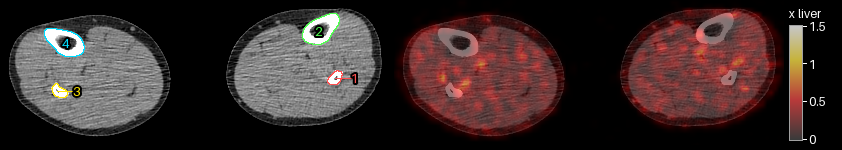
[18F]FDG PET/CT, axial slice; CT on the left, PET fused with CT on the right.
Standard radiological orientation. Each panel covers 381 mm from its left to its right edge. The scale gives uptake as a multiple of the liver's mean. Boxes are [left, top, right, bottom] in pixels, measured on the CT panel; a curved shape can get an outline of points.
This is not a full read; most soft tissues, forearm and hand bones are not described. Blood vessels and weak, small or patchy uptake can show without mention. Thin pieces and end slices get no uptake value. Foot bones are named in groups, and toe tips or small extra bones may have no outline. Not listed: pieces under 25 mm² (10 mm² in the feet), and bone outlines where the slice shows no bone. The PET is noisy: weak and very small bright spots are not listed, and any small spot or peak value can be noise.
Lower legs.
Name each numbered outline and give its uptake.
1: left fibula
2: left tibia, mean uptake 0.1 times the liver's
3: right fibula
4: right tibia, mean uptake 0.1 times the liver's